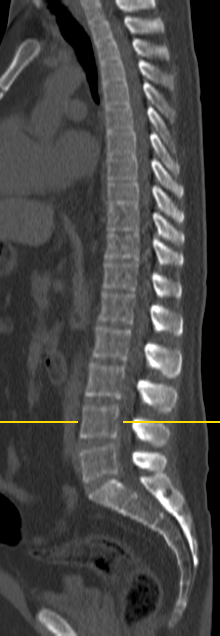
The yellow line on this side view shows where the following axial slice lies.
The line crosses the L4 vertebral body.
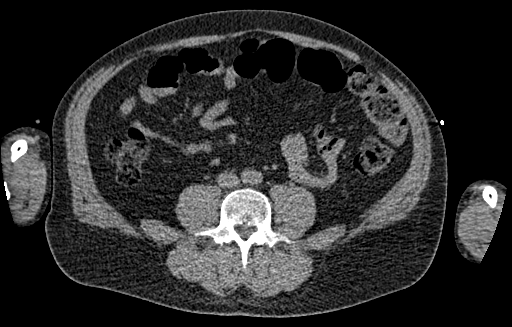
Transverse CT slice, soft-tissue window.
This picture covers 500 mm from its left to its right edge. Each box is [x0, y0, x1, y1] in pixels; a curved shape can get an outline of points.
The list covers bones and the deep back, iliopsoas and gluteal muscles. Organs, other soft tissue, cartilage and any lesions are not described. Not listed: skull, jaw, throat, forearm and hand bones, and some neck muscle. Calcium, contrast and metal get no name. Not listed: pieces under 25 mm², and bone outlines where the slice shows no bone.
L4 vertebra: outline 240,189 253,189 265,196 270,205 268,225 271,232 288,240 277,239 271,245 265,241 251,242 243,267 241,248 234,239 217,242 213,236 200,233 220,225 223,200. The left deep back muscles are at [251, 245, 310, 293]. The right deep back muscles are at [171, 242, 239, 292]. Left psoas at [271, 186, 313, 235]. The right psoas is at [178, 185, 220, 229].